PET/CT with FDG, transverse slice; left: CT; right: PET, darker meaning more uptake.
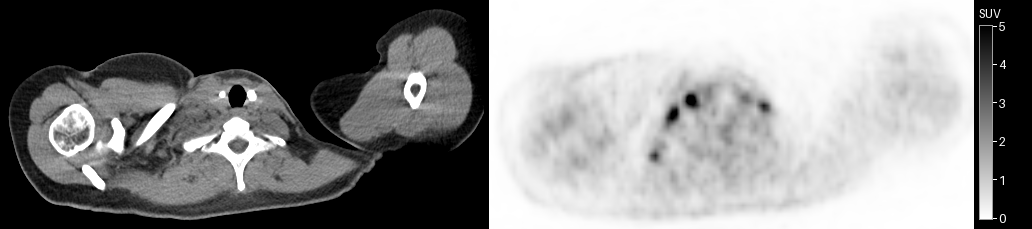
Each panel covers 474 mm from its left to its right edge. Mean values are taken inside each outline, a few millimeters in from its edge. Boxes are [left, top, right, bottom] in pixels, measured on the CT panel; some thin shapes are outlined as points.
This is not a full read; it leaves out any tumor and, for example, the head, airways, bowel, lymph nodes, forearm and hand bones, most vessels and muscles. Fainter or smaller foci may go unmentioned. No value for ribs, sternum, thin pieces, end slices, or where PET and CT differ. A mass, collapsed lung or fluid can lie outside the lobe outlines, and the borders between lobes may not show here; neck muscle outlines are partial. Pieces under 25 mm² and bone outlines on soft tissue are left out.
Level of the thoracic inlet.
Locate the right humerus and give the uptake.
At [49, 104, 94, 156]; mean SUV 1.3.
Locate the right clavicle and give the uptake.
Outline 171,103 175,106 170,114 144,141 137,144 152,119; mean SUV 0.5.
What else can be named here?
Right lobe of the thyroid: [214, 97, 226, 111]
Left lobe of the thyroid: [248, 102, 258, 110]
Left paraspinal muscles: [245, 157, 270, 186]; mean SUV 1.2
Left rib: [262, 134, 284, 144]
Right paraspinal muscles: [204, 156, 232, 184]; mean SUV 1.0
Right rib: [185, 131, 218, 150]
Vertebrae (parts of two levels): [224, 117, 249, 133] and outline 250,131 257,139 272,142 275,146 256,150 244,163 241,171 243,189 239,189 233,163 221,152 202,152 202,147 218,142 226,133 232,137 226,146 234,154 241,154 250,144 250,140 244,138; mean SUV 1.6
Left humerus: [404, 72, 425, 109]; mean SUV 1.1
Right scapula: [92, 119, 124, 153] and [82, 165, 104, 189]; mean SUV 1.2
Focal uptake in the lower neck, right of the midline, at [196, 93, 209, 107]: peak above the display maximum of SUV 5. There is a focus of increased uptake in the lower neck, right of the midline (peak above the display maximum of SUV 5), at [178, 107, 189, 122]. Focal uptake in the lower neck, left of the midline, at [271, 103, 278, 110]: SUV up to 4.5 here.